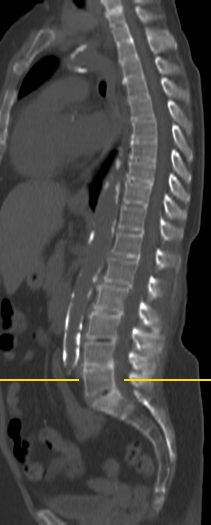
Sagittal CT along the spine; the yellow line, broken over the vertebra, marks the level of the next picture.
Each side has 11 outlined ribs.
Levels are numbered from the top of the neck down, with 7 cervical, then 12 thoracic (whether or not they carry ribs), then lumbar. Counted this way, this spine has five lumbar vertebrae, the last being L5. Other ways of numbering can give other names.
The line runs through the body of L5.
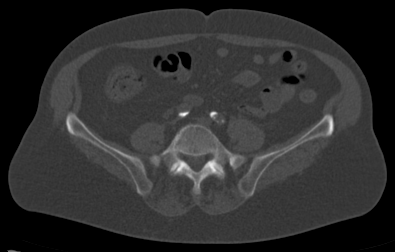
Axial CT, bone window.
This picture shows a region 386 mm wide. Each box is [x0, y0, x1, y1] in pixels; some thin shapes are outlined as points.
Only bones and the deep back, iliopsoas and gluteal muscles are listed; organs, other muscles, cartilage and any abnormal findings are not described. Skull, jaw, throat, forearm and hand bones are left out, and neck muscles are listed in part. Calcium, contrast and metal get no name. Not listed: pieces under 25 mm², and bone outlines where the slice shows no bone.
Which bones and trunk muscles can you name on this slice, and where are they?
L5 vertebra at [162, 125, 231, 193]. Left ilium at outline 326,113 333,117 333,132 309,139 275,158 262,171 253,193 245,198 238,190 238,182 248,172 254,157 287,147 314,127. Right ilium: outline 69,111 73,111 98,139 141,160 145,176 151,182 150,192 140,195 124,164 87,139 72,135 66,127. Sacrum: [229, 154, 245, 170] and [149, 156, 159, 166]. Left deep back muscles at [203, 184, 237, 212]. The right deep back muscles are at [151, 177, 191, 215]. Left gluteus medius at [260, 137, 327, 189]. The right gluteus medius is at outline 71,139 84,140 117,160 127,170 130,184 123,183 113,173 75,150. Left psoas: [228, 119, 262, 150]. Right psoas at [132, 123, 164, 150]. Right iliacus: [111, 143, 128, 152].